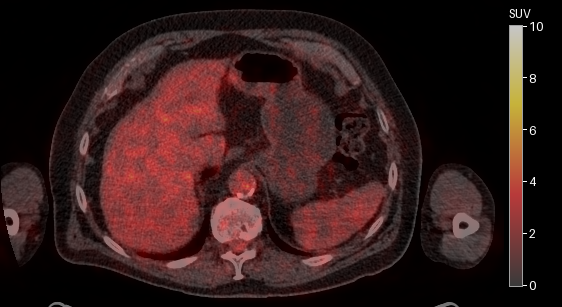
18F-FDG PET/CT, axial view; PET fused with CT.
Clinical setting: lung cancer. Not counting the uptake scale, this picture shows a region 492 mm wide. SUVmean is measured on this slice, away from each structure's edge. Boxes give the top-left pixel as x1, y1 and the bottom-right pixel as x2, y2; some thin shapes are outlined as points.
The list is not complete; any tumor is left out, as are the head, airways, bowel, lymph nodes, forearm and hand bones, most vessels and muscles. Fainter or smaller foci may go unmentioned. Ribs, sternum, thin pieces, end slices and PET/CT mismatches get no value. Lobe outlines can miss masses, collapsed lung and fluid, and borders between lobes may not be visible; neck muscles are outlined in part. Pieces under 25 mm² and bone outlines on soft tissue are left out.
Lower chest and upper abdomen.
Structures:
Liver: x1=100 y1=59 x2=230 y2=251; SUVmean 2.5
Left lower lobe: x1=268 y1=226 x2=299 y2=252
Right lower lobe: outline 206,219 207,232 197,251 179,259 160,259 160,256 187,247 197,237
Spleen: x1=291 y1=181 x2=384 y2=249; SUVmean 2.0
Stomach: x1=229 y1=50 x2=336 y2=202; SUVmean 0.9
Aorta: x1=228 y1=169 x2=256 y2=197; SUVmean 2.6
Inferior vena cava: x1=191 y1=152 x2=210 y2=168
Left deep back muscles: x1=244 y1=255 x2=305 y2=283; SUVmean 0.8
Right deep back muscles: x1=180 y1=258 x2=233 y2=283; SUVmean 1.0
Left humerus: x1=453 y1=212 x2=478 y2=237; SUVmean 0.7
Right humerus: x1=4 y1=209 x2=18 y2=234; SUVmean 0.9
Vertebra: x1=211 y1=198 x2=260 y2=242 and outline 248,250 254,255 242,261 239,270 242,277 234,279 237,274 234,263 231,260 224,259 223,255 228,252 240,255
Right ribs: x1=103 y1=87 x2=112 y2=98 and x1=80 y1=133 x2=88 y2=154 and x1=77 y1=187 x2=85 y2=212 and x1=104 y1=236 x2=128 y2=257 and x1=169 y1=256 x2=196 y2=266
Left ribs: x1=377 y1=112 x2=388 y2=132 and x1=389 y1=164 x2=396 y2=189 and x1=365 y1=218 x2=382 y2=238 and x1=303 y1=255 x2=331 y2=265